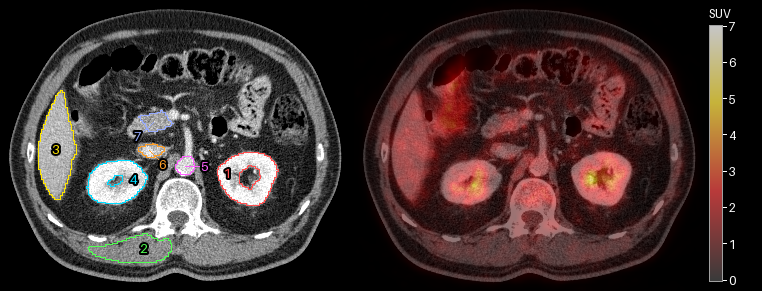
PET/CT with FDG, transverse slice; CT on the left, PET fused with CT on the right.
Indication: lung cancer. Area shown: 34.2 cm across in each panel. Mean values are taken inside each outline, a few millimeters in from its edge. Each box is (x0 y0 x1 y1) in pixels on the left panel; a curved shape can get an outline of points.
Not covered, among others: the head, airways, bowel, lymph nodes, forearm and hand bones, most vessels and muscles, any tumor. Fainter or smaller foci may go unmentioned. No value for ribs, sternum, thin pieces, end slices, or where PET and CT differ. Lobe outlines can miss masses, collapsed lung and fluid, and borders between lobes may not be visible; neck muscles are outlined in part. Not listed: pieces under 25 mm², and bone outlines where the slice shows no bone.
Abdomen.
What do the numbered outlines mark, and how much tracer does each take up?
1: left kidney, SUVmean 2.4
2: right deep back muscles, SUVmean 0.7
3: liver, SUVmean 1.6
4: right kidney, SUVmean 2.2
5: aorta, SUVmean 1.6
6: inferior vena cava, SUVmean 0.9
7: pancreas, SUVmean 1.7
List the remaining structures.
Left deep back muscles: (185 235 258 263); SUVmean 0.7
Vertebrae (parts of two levels): outline 174,178 188,180 197,187 201,193 199,219 219,232 205,231 194,236 186,226 189,215 182,209 172,209 167,213 170,223 162,236 155,236 155,230 150,226 132,231 134,227 154,222 158,193 166,181 and (163 229 173 234) and (182 229 191 234); SUVmean 1.9
Right ribs: (28 143 33 160) and (48 213 60 225) and (89 235 105 240)
Left ribs: (319 144 322 159) and (299 200 308 214) and (257 232 271 237)
On PET there is increased uptake at (232 172 242 184), in or next to the left kidney (peak SUV 5.5 in this picture). Increased uptake in or close to the right kidney lies at (118 182 123 188); peak SUV 5.0 in this picture.